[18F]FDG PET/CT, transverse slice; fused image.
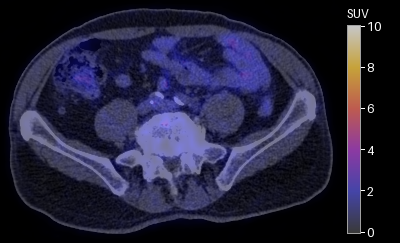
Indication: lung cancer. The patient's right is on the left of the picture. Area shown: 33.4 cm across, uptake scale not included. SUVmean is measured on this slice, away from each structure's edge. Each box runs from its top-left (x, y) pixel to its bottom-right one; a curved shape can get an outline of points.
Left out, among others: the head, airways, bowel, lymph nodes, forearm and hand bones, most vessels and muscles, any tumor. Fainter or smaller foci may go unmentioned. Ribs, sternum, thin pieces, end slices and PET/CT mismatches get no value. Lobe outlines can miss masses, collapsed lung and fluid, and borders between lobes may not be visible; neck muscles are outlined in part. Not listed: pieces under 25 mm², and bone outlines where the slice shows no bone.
Pelvis.
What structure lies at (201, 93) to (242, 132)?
Left psoas muscle, mean SUV 0.8.
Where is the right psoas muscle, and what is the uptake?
At (97, 100) to (136, 141); mean SUV 0.9.
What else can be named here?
Left common iliac vein: (155, 99) to (177, 109)
Vertebra: (137, 113) to (200, 146) and (183, 162) to (193, 173) and (149, 165) to (176, 193); mean SUV 1.7
Right gluteus medius: outline (33, 142) (88, 168) (102, 183) (97, 186) (50, 166) (30, 149); mean SUV 0.6
Right iliacus muscle: (75, 142) to (91, 150)
Right iliac bone: outline (26, 110) (36, 111) (64, 144) (108, 159) (114, 170) (128, 182) (122, 195) (112, 192) (109, 185) (85, 164) (37, 139) (24, 138) (20, 119); mean SUV 0.9
Right common iliac artery: (147, 91) to (162, 103)
Left iliacus muscle: (238, 125) to (273, 144)
Sacrum: (117, 137) to (225, 169); mean SUV 1.2
Right common iliac vein: (137, 100) to (151, 113)
Right paraspinal muscles: (129, 177) to (169, 210); mean SUV 0.7
Left iliac bone: outline (300, 88) (313, 94) (313, 118) (306, 119) (249, 159) (234, 177) (230, 189) (221, 190) (215, 179) (226, 166) (232, 148) (251, 144) (273, 131); mean SUV 0.9
Left gluteus medius: outline (303, 124) (306, 125) (305, 136) (293, 152) (241, 180) (240, 173) (246, 165); mean SUV 0.6
Left paraspinal muscles: (181, 177) to (216, 207); mean SUV 0.8
Left common iliac artery: (175, 93) to (194, 106)